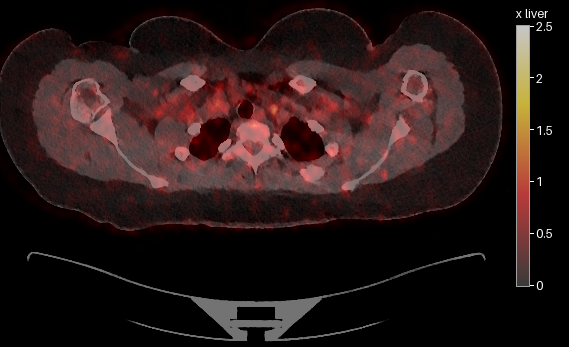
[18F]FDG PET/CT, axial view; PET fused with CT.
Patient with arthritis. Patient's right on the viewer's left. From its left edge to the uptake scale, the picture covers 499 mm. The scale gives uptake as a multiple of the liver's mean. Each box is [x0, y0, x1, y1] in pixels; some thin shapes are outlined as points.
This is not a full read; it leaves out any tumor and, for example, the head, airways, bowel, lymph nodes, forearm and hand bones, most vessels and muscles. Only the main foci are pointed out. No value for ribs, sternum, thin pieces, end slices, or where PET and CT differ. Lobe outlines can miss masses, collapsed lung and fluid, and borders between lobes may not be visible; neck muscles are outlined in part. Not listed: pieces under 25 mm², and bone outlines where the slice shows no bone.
Level of the thoracic inlet.
Anatomy and uptake:
Left upper lobe: [281, 117, 326, 163]; mean uptake 0.2 times the liver's
Right upper lobe: [187, 118, 229, 160]; mean uptake 0.3 times the liver's
Left deep back muscles: [260, 161, 288, 188]; mean uptake 0.2 times the liver's
Right deep back muscles: [220, 159, 251, 185]; mean uptake 0.2 times the liver's
Left clavicle: [287, 75, 315, 91]; mean uptake 0.6 times the liver's
Right clavicle: [181, 75, 206, 88]
Left humerus: [402, 69, 427, 101]; mean uptake 0.3 times the liver's
Right humerus: [70, 78, 108, 122]; mean uptake 0.3 times the liver's
Left scapula: outline 398,121 404,121 409,126 409,133 390,146 386,159 377,170 362,179 352,190 344,188 347,181 360,178 384,157 390,144 391,131
Right scapula: outline 107,109 120,151 136,168 163,178 166,185 153,187 146,177 130,167 109,140 92,130 90,123; mean uptake 0.3 times the liver's
Vertebrae (parts of two levels): [236, 123, 269, 137] and outline 265,137 280,157 264,160 257,168 257,179 244,160 222,157 235,147 239,138 246,138 243,148 255,157 262,150 258,138
Right ribs: [188, 123, 199, 134] and [218, 137, 234, 151] and [175, 147, 188, 160]
Left ribs: [308, 119, 322, 131] and [271, 133, 284, 148] and [326, 143, 337, 155] and [299, 167, 325, 180]